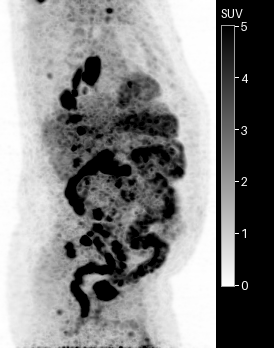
MIP of an FDG PET scan, right anterior oblique view, rotated 60°, shoulders to thighs, in inverted gray scale.
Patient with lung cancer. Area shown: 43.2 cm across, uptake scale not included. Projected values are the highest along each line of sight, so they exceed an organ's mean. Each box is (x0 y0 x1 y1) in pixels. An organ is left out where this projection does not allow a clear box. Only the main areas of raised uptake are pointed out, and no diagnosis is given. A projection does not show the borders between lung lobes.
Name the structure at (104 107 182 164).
Stomach, peak above SUV 5, the top of the scale.
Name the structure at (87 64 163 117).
Heart, peak above SUV 5, the top of the scale.
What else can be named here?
Urinary bladder: (88 272 135 306); peak above SUV 5, the top of the scale
Right kidney: (64 154 106 198); peak above SUV 5, the top of the scale
Left kidney: (98 151 144 212); peak above SUV 5, the top of the scale
Increased uptake in the chest, near the midline covers (81 55 101 86) (peak above SUV 5, the top of the scale). An area of increased uptake lies in the right lung field, in or next to the right lower lobe, covering (57 65 83 111); peak above SUV 5, the top of the scale. There is a focus of increased uptake over the spine (peak above SUV 5, the top of the scale), at (76 125 90 136). There is a focus of increased uptake over the spine (peak above SUV 5, the top of the scale), at (64 112 87 125). Focal uptake over the left hip bone, at (85 230 93 237): peak above SUV 5, the top of the scale. Focal uptake over the right clavicle, at (105 8 114 14): peak above SUV 5, the top of the scale.
Further increased uptake at (69 235 127 318), (124 214 168 273), (146 172 176 219) and (90 223 113 239) (brightest of these: peak above SUV 5, the top of the scale) lies outside the named organs, though on this projection it may overlap them. There is also increased uptake at (63 147 132 216) and (130 143 164 162) on this projection (brightest of these: peak above SUV 5, the top of the scale).